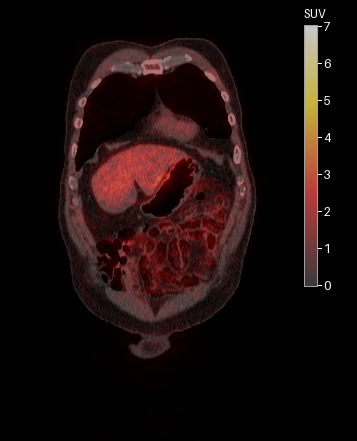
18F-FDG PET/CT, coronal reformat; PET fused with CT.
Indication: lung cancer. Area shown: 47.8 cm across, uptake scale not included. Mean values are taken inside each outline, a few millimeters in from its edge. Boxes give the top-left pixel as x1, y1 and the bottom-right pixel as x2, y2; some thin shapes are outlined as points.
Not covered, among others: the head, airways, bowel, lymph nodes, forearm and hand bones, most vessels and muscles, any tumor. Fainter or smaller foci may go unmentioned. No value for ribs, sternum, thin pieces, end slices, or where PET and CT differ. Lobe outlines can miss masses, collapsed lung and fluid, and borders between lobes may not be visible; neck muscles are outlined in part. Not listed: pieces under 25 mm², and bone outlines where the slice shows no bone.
The plane lies in the front part of the trunk.
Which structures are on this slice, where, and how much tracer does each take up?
On this slice:
- Liver: x1=91 y1=144 x2=187 y2=213; mean SUV 2.0
- Middle lobe of the right lung: x1=76 y1=99 x2=153 y2=166; mean SUV 0.2
- Upper lobe of the left lung: x1=157 y1=66 x2=230 y2=136; mean SUV 0.3
- Upper lobe of the right lung: x1=85 y1=75 x2=154 y2=108; mean SUV 0.3
- Stomach with its contents: x1=140 y1=158 x2=200 y2=219; mean SUV 0.6
- Heart muscle: x1=190 y1=124 x2=197 y2=132
- Right ventricle: x1=153 y1=109 x2=192 y2=142; mean SUV 1.1
- Sternum: x1=141 y1=58 x2=162 y2=74
- Right ribs: x1=91 y1=79 x2=99 y2=87 and x1=79 y1=98 x2=85 y2=106 and x1=75 y1=118 x2=81 y2=127 and x1=71 y1=144 x2=76 y2=157 and x1=70 y1=176 x2=74 y2=179
- Left ribs: x1=185 y1=54 x2=191 y2=61 and x1=204 y1=71 x2=214 y2=82 and x1=220 y1=92 x2=227 y2=100 and x1=228 y1=114 x2=234 y2=125 and x1=234 y1=146 x2=239 y2=162